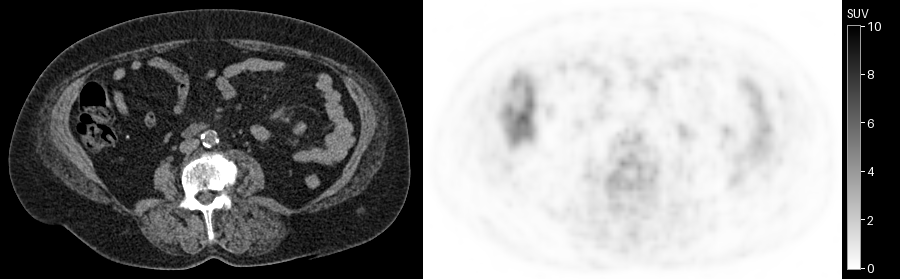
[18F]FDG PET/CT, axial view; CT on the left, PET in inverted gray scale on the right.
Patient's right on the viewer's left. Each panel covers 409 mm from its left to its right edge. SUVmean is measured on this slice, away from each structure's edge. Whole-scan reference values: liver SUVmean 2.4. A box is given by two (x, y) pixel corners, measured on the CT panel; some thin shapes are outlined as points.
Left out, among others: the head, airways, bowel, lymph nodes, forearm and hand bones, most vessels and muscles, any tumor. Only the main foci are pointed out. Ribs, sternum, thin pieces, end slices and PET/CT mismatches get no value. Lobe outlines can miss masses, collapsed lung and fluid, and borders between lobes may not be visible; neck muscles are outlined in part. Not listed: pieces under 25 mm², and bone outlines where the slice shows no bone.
The slice passes through the abdomen.
Aorta, (200, 130)-(218, 146), SUVmean 1.9, below the liver. Inferior vena cava: (179, 138)-(198, 152). Left deep back muscles, (216, 204)-(279, 251), SUVmean 0.8. The right deep back muscles are at (145, 212)-(206, 251), SUVmean 0.9. Left psoas (234, 152)-(263, 192): SUVmean 0.8. The right psoas is at (154, 163)-(175, 197), SUVmean 1.2. Vertebrae (parts of two levels) (180, 155)-(236, 239) and (226, 200)-(231, 208): SUVmean 2.4.
There is increased uptake outside the named organs at (89, 98)-(109, 139) (peak SUV 6.0 in this picture).